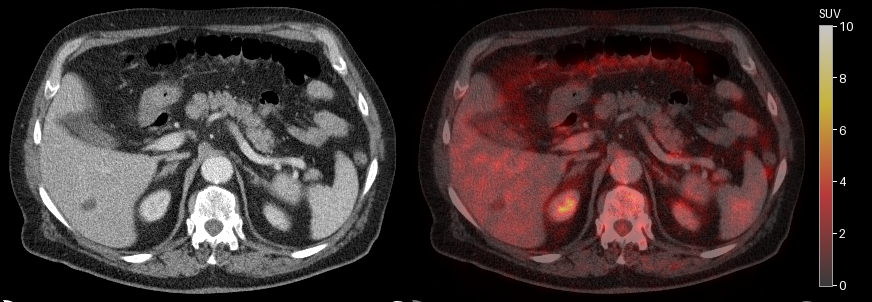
PET/CT with FDG, transverse slice; left: CT; right: fused PET/CT.
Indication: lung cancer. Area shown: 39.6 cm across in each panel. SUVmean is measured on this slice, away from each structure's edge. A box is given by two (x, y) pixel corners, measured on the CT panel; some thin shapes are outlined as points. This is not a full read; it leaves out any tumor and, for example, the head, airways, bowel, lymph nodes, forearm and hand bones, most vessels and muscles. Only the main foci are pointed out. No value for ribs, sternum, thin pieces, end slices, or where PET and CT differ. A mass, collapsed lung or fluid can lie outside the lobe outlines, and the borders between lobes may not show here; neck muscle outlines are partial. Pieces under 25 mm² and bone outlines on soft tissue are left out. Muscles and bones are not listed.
The slice passes through the abdomen.
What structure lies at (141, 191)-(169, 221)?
Right kidney, SUVmean about 4.5, well above the liver.
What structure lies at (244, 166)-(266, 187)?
Left adrenal gland.
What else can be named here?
Aorta: (201, 156)-(232, 182); SUVmean about 2.0, similar to the liver
Left kidney: (264, 205)-(288, 228)
Spleen: (272, 151)-(357, 239); SUVmean about 1.5, below the liver
Liver: (40, 72)-(160, 247) and (140, 112)-(151, 124); SUVmean about 1.9
Pancreas: outline (198, 92) (206, 96) (210, 92) (228, 92) (235, 99) (248, 102) (252, 111) (262, 119) (263, 128) (271, 131) (274, 142) (269, 150) (258, 150) (253, 145) (246, 126) (236, 116) (209, 110) (205, 116) (190, 118) (186, 108) (193, 94) and (307, 169)-(317, 178); SUVmean about 0.9, below the liver
Portal and splenic vein: outline (232, 126) (236, 126) (237, 131) (253, 151) (260, 156) (277, 161) (271, 164) (260, 164) (250, 159) (241, 150) (240, 142) (233, 133) and (150, 132)-(183, 150) and (284, 159)-(305, 168); SUVmean about 2.1, similar to the liver
Stomach: (140, 82)-(182, 116); SUVmean about 0.8, below the liver
Inferior vena cava: (166, 152)-(188, 161)
Right adrenal gland: (155, 162)-(177, 179)
Gallbladder: (60, 114)-(114, 145); SUVmean about 1.7, similar to the liver
Increased uptake in or close to the right kidney lies at (148, 198)-(164, 213); peak SUV 6.6 in this picture.